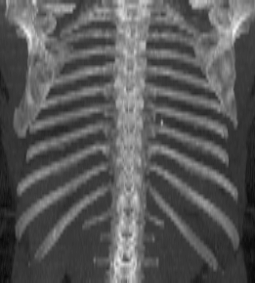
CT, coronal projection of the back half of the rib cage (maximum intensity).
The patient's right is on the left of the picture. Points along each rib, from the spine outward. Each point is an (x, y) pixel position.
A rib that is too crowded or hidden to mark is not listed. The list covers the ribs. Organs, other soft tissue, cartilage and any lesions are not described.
Right 1st rib: (102, 7)
Left 1st rib: (161, 7)
Right 2nd rib: (102, 18) (61, 34)
Left 2nd rib: (161, 20)
Right 3rd rib: (102, 32) (81, 37)
Left 3rd rib: (160, 37) (181, 37)
Right 4th rib: (101, 49) (80, 53)
Left 4th rib: (159, 53) (180, 57)
Right 5th rib: (100, 70) (79, 73) (58, 81)
Left 5th rib: (158, 70) (179, 75) (200, 82)
Right 6th rib: (99, 89) (79, 94) (58, 100)
Left 6th rib: (158, 91) (179, 95) (199, 101)
Right 7th rib: (99, 107) (79, 113) (59, 119)
Left 7th rib: (158, 107) (179, 115) (199, 122)
Right 8th rib: (99, 127) (78, 133) (58, 143)
Left 8th rib: (158, 128) (178, 135) (199, 143)
Right 9th rib: (99, 147) (78, 157) (57, 168)
Left 9th rib: (158, 147) (178, 157) (199, 170)
Right 10th rib: (99, 169) (78, 181) (57, 194)
Left 10th rib: (157, 169) (178, 185) (199, 201)
Right 11th rib: (99, 192) (78, 207) (56, 232)
Left 11th rib: (157, 197) (177, 220) (197, 244)
Right 12th rib: (98, 220)
Left 12th rib: (156, 221)